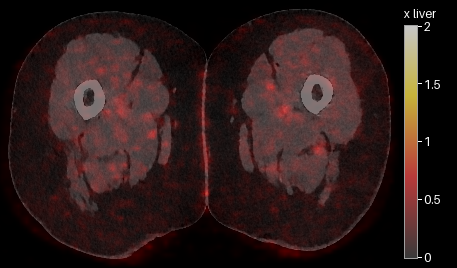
FDG PET/CT, axial slice; fused image.
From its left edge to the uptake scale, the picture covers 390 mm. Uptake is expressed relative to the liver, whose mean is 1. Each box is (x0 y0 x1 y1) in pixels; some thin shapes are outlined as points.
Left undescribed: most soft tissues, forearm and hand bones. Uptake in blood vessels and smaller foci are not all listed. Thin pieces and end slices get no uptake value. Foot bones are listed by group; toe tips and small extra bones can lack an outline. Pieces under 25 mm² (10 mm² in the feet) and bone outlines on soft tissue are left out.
Thigh level.
The left femur is at (301 72 333 112), about 0.1 x liver. Right femur, (74 78 105 119), about 0.1 x liver.